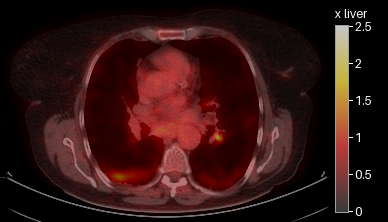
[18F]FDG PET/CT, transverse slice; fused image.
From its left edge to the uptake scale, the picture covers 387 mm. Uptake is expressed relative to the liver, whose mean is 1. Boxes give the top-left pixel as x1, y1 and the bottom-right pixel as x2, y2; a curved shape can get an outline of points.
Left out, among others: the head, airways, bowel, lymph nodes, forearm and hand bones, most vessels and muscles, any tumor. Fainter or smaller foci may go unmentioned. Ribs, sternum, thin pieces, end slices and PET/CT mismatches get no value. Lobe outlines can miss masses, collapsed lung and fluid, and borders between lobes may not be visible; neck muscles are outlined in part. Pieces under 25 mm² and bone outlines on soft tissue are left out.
Thoracic level.
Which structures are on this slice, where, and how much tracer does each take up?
| Structure | Location | Uptake |
|---|---|---|
| left lower lobe | x1=190 y1=113 x2=256 y2=188 | mean uptake 0.3 times the liver's |
| right lower lobe | x1=97 y1=132 x2=136 y2=173 and x1=133 y1=136 x2=162 y2=172 and x1=120 y1=176 x2=136 y2=183 and x1=140 y1=178 x2=147 y2=182 | - |
| right middle lobe | x1=85 y1=44 x2=157 y2=143 | mean uptake 0.3 times the liver's |
| left upper lobe | x1=172 y1=38 x2=258 y2=119 | mean uptake 0.3 times the liver's |
| right upper lobe | outline 124,40 147,42 151,46 131,49 118,58 115,66 97,80 88,94 90,77 99,58 113,45 and x1=89 y1=139 x2=106 y2=157 | - |
| left atrium | x1=162 y1=100 x2=181 y2=116 | - |
| right atrium | x1=137 y1=69 x2=143 y2=88 | - |
| aorta | x1=145 y1=71 x2=173 y2=96 and x1=177 y1=125 x2=199 y2=149 | mean uptake 0.8 times the liver's |
| junction of the right ventricular outflow tract and the main pulmonary artery | x1=156 y1=51 x2=188 y2=82 | mean uptake 0.7 times the liver's |
| left deep back muscles | x1=177 y1=187 x2=202 y2=201 | mean uptake 0.4 times the liver's |
| right deep back muscles | x1=144 y1=185 x2=168 y2=198 | mean uptake 0.4 times the liver's |
| left scapula | x1=257 y1=127 x2=278 y2=172 | - |
| right scapula | x1=63 y1=138 x2=96 y2=186 | - |
| sternum | x1=157 y1=30 x2=186 y2=40 | - |
| vertebrae (parts of two levels) | x1=162 y1=146 x2=188 y2=172 and x1=161 y1=179 x2=186 y2=189 and x1=171 y1=190 x2=174 y2=195 | mean uptake 0.6 times the liver's |
| right ribs | x1=85 y1=56 x2=97 y2=85 and x1=79 y1=112 x2=83 y2=128 and x1=84 y1=140 x2=91 y2=158 and x1=96 y1=169 x2=111 y2=187 | - |
| left ribs | x1=243 y1=51 x2=255 y2=75 and x1=259 y1=99 x2=262 y2=112 and x1=257 y1=129 x2=261 y2=145 and x1=243 y1=159 x2=254 y2=183 | - |
Focal uptake in the right lung field, in or next to the right lower lobe, at x1=116 y1=175 x2=122 y2=177: peak uptake 1.5 times the liver's mean.